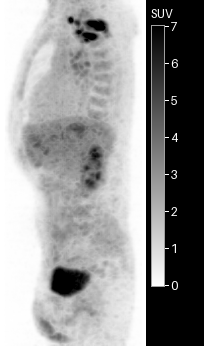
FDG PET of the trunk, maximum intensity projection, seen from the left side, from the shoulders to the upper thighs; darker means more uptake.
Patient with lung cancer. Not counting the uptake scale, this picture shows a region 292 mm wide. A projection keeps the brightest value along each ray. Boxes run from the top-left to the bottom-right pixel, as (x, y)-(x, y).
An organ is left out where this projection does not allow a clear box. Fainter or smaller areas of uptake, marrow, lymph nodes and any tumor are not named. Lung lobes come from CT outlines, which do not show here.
| Structure | Location | Uptake |
|---|---|---|
| heart | (26, 77)-(81, 132) | SUV up to 2.8 here |
| liver | (19, 113)-(112, 187) | around SUV 3.1 as projected |
| bladder | (47, 266)-(91, 300) | peak above the display maximum of SUV 7 |
| kidney region | (74, 141)-(108, 198) | SUV up to 6.9 here |
Increased uptake at the level of the chest covers (73, 18)-(108, 35) (peak above the display maximum of SUV 7). There is a focus of increased uptake at the level of the chest (peak above the display maximum of SUV 7), at (75, 30)-(99, 43). There is a focus of increased uptake at the level of the lower neck or upper chest (peak above the display maximum of SUV 7), at (66, 15)-(74, 24). Focal uptake at the level of the lower chest or upper abdomen, at (65, 122)-(85, 139): SUV up to 5.3 here. A focus of increased uptake lies at the level of the chest, at (71, 62)-(79, 70); SUV up to 4.4 here.